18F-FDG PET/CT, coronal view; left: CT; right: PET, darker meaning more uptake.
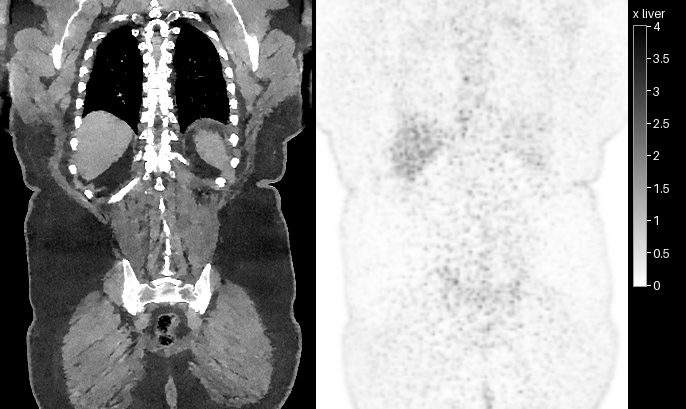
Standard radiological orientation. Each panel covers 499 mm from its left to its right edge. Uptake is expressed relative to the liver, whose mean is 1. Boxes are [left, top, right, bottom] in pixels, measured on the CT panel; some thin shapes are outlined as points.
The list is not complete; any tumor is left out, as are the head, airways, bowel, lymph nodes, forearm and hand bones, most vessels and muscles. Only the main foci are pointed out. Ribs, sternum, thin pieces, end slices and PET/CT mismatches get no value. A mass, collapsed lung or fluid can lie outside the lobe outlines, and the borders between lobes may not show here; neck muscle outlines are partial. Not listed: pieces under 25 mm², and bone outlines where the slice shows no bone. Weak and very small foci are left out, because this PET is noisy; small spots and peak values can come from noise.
The plane lies in the back part of the trunk.
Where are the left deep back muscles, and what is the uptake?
At [165, 168, 215, 280] and [158, 0, 175, 13]; mean uptake 0.3 times the liver's.
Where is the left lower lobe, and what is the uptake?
At [174, 31, 228, 130]; mean uptake 0.2 times the liver's.
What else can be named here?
Left scapula: outline 224,0 231,0 232,1 232,3 234,5 235,10 237,11 237,13 239,15 239,17 240,19 242,20 243,27 246,31 246,33 249,35 254,35 256,36 256,40 257,41 257,45 258,46 258,53 257,54 257,65 256,66 256,68 255,68 254,70 252,69 252,61 250,60 250,51 249,50 249,46 246,42 245,40 245,38 244,37 244,31 243,30 243,26 241,25 241,24 239,22 238,20 238,16 236,15 236,13 234,9 232,7 232,5 228,2 227,2 226,0; mean uptake 0.3 times the liver's
Left ilium: [194, 263, 209, 312]; mean uptake 0.6 times the liver's
Right gluteus maximus: [65, 291, 140, 408]; mean uptake 0.2 times the liver's
Right ilium: [122, 259, 139, 313]; mean uptake 0.6 times the liver's
Right ribs: [112, 14, 126, 20] and [131, 29, 137, 35] and [93, 33, 104, 40] and [138, 41, 145, 50] and [84, 49, 92, 59] and [143, 53, 147, 63] and [80, 68, 86, 77] and [143, 69, 146, 75] and [79, 83, 84, 92] and [143, 83, 146, 92] and [76, 99, 81, 108] and [143, 99, 146, 107] and [141, 113, 146, 123] and [75, 116, 81, 127] and [140, 129, 145, 139] and [70, 139, 76, 149] and [136, 151, 141, 159] and [68, 165, 75, 173] and outline 133,179 137,179 132,187 123,194 120,199 115,202 108,202 112,195 124,188 and [84, 190, 92, 198]
Left ribs: [181, 11, 201, 20] and [172, 28, 179, 33] and [206, 31, 217, 39] and [168, 40, 173, 49] and [218, 49, 226, 59] and [166, 53, 170, 63] and [225, 68, 231, 78] and [168, 69, 170, 75] and [227, 84, 234, 93] and [168, 84, 169, 90] and [230, 99, 236, 108] and [168, 99, 171, 109] and [169, 111, 175, 123] and [230, 115, 237, 124] and [169, 131, 176, 139] and [229, 135, 237, 145] and [177, 154, 184, 163] and [230, 158, 237, 167] and [216, 178, 224, 187]
Left upper lobe: outline 184,24 191,24 195,26 197,29 202,31 207,38 203,34 194,33 192,30 182,30 182,26
Left gluteus medius: [211, 270, 221, 283]
Right gluteus medius: [104, 263, 123, 297]; mean uptake 0.2 times the liver's
Right upper lobe: [96, 25, 130, 49]; mean uptake 0.4 times the liver's
Spleen: [194, 129, 228, 169]
Right lower lobe: [83, 35, 141, 132]; mean uptake 0.2 times the liver's
Left gluteus maximus: [194, 281, 265, 404]; mean uptake 0.2 times the liver's
Vertebrae (parts of 18 levels): [151, 0, 157, 4] and [149, 8, 160, 15] and outline 173,10 178,11 177,17 170,19 167,23 167,27 161,27 158,23 154,23 151,25 151,28 145,28 149,20 152,19 167,21 166,16 and [132, 13, 141, 22] and [160, 28, 169, 34] and [140, 29, 151, 37] and [146, 39, 151, 54] and [161, 39, 167, 55] and [146, 58, 167, 70] and [146, 73, 167, 87] and [146, 88, 168, 102] and [146, 103, 154, 115] and [160, 103, 167, 113] and [147, 118, 153, 124] and [163, 118, 167, 124] and [161, 129, 169, 148] and [146, 130, 153, 143] and [143, 144, 174, 170] and [169, 170, 174, 177] and [143, 173, 148, 178] and [154, 178, 164, 188] and [159, 198, 164, 210] and [164, 219, 168, 233] and [166, 239, 170, 253] and [165, 256, 168, 267] and [161, 268, 171, 274]; mean uptake 0.5 times the liver's
Sacrum: [136, 278, 198, 309]; mean uptake 0.6 times the liver's
Liver: [76, 110, 131, 179]; mean uptake on this slice 0.9 times the whole liver's mean
Right deep back muscles: [112, 184, 164, 278] and [130, 0, 149, 18]; mean uptake 0.3 times the liver's
Right scapula: outline 79,0 86,0 83,1 78,13 73,16 67,26 67,33 62,39 60,64 59,67 57,67 53,62 52,49 55,44 61,42 63,34 65,33 66,24 70,16 79,8; mean uptake 0.4 times the liver's